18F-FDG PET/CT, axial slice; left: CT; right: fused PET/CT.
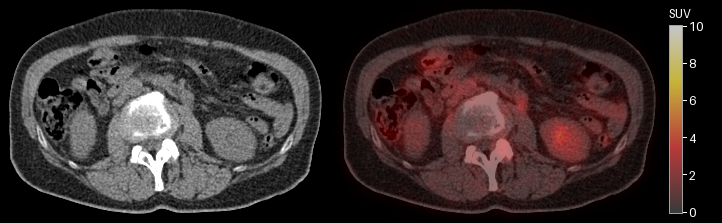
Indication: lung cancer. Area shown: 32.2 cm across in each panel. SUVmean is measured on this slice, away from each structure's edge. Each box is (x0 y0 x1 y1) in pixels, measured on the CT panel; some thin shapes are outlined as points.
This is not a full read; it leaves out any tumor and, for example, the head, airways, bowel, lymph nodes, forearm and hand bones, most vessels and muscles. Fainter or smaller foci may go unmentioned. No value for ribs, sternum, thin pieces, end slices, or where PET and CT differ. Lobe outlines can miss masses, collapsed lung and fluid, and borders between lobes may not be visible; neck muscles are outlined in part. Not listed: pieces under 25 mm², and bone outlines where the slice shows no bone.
Abdomen.
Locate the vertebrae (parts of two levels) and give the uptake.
At (130 93 167 121) and (162 139 178 156) and (131 145 141 163) and (139 148 170 190); mean SUV 1.4.
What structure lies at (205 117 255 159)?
Left kidney, mean SUV 2.5.
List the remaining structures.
Right psoas muscle: (107 117 123 153); mean SUV 0.9
IVC: (119 88 129 101)
Aorta: (127 79 143 95)
Left psoas muscle: (177 105 201 142); mean SUV 1.1
Right paraspinal muscles: (90 165 152 198); mean SUV 0.9
Right kidney: (70 111 96 155)
Left paraspinal muscles: (167 153 224 196); mean SUV 0.8
Left ribs: (282 136 292 150) and (234 167 244 169)
Right rib: (37 127 46 144)